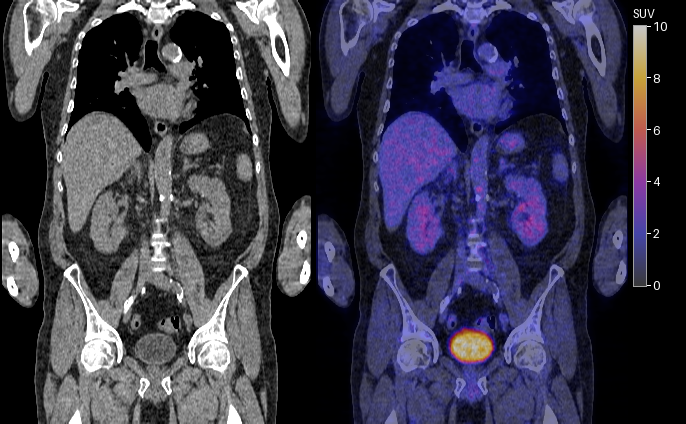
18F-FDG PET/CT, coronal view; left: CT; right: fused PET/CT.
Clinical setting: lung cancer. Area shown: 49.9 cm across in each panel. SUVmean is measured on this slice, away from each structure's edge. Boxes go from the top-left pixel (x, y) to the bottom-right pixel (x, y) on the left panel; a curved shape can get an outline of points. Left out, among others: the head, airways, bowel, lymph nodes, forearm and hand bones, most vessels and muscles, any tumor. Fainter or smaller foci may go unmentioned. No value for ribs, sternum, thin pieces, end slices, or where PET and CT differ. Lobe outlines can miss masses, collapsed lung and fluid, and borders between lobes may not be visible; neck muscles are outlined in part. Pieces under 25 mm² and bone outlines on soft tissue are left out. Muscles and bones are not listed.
The plane lies in the middle of the trunk.
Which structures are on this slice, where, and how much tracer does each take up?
Outlined structures:
Left adrenal gland: (183, 158) to (196, 170)
Right adrenal gland: (129, 163) to (140, 185)
Urinary bladder: (135, 332) to (174, 363); peak above SUV 10, the top of the scale
Left kidney: (188, 174) to (231, 245); SUVmean 2.8
Right kidney: (90, 189) to (125, 252); SUVmean 2.8
Liver: (62, 113) to (140, 230); SUVmean 2.4
Left lower lobe: outline (216, 99) (241, 101) (249, 130) (247, 130) (244, 120) (234, 113) (214, 113) (186, 128) (184, 132) (180, 132) (181, 124) (191, 120) (196, 115) (197, 105) (210, 103); SUVmean 0.5
Right lower lobe: outline (79, 86) (96, 86) (115, 98) (125, 98) (127, 94) (130, 94) (146, 124) (150, 139) (147, 149) (144, 149) (132, 131) (114, 113) (102, 112) (101, 110) (84, 113) (68, 128) (74, 108) (76, 88); SUVmean 0.7
Right middle lobe: outline (90, 79) (114, 81) (112, 89) (115, 94) (120, 94) (126, 90) (128, 93) (125, 97) (115, 97) (96, 85) (79, 85) (76, 87) (77, 84)
Left upper lobe: (171, 11) to (241, 102); SUVmean 0.6
Right upper lobe: (77, 13) to (142, 83); SUVmean 0.6
Spleen: (235, 152) to (251, 181); SUVmean 1.5
Stomach: (180, 133) to (207, 153); SUVmean 2.2
Left atrium: (139, 84) to (181, 115); SUVmean 2.1
Aorta: (154, 135) to (172, 213) and (162, 45) to (180, 59); SUVmean 2.1
Left iliac artery: (169, 280) to (184, 303); SUVmean 1.4
Right iliac artery: (124, 296) to (132, 310)
Left iliac vein: (149, 272) to (170, 290) and (183, 311) to (191, 325); SUVmean 1.7
Right iliac vein: (136, 266) to (147, 292) and (122, 308) to (130, 322); SUVmean 1.6
Inferior vena cava: (141, 246) to (148, 262)
Portal and splenic vein: (216, 163) to (222, 168)
Pulmonary artery: (122, 71) to (154, 85) and (171, 64) to (191, 76); SUVmean 2.0
Increased uptake in or close to the left kidney lies at (203, 204) to (207, 209), (210, 218) to (215, 224) and (221, 227) to (224, 230); highest among them: peak SUV 4.7 in this picture. On PET there is increased uptake at (107, 208) to (109, 213), in or next to the right kidney (peak SUV 4.1 in this picture).